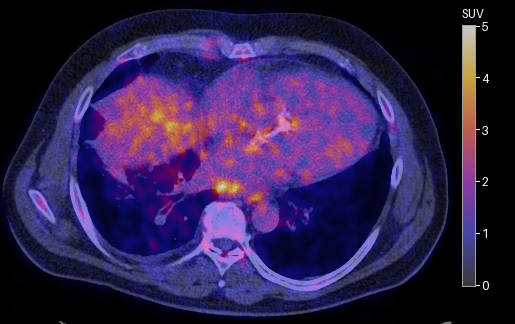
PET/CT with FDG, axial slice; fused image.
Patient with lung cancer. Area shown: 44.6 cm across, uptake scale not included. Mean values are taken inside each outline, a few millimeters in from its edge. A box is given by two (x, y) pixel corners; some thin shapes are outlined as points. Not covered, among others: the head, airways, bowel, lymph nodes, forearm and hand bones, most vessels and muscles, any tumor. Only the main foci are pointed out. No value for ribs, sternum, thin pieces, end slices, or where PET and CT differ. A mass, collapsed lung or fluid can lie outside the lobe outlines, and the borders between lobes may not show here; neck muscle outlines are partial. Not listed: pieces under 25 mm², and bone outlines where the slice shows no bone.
Lower chest and upper abdomen.
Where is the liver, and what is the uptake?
At (97, 77)-(193, 165); SUVmean 2.6.
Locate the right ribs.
At (118, 49)-(137, 60) and (75, 87)-(91, 120) and outline (72, 180) (79, 189) (94, 236) (110, 256) (95, 245) (81, 225) (72, 202) and (166, 232)-(207, 267).
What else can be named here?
Right ventricle: (238, 67)-(336, 111); SUVmean 1.6, below the liver
Left ribs: (340, 58)-(350, 69) and (378, 91)-(393, 123) and (391, 160)-(400, 188) and outline (377, 229) (370, 248) (356, 265) (333, 282) (314, 290) (297, 290) (268, 279) (258, 271) (242, 247) (247, 236) (249, 247) (273, 272) (291, 280) (311, 281) (344, 266)
Myocardium: outline (331, 81) (347, 84) (370, 104) (376, 117) (376, 131) (367, 151) (345, 170) (323, 179) (297, 179) (289, 167) (319, 167) (334, 163) (350, 154) (365, 133) (365, 112) (337, 91) (321, 94) (302, 123) (297, 125) (284, 119) (284, 112) (296, 106) (312, 89); SUVmean 1.8, below the liver
Left lower lobe: (255, 151)-(390, 277); SUVmean 0.6, well below the liver
Right deep back muscles: (169, 258)-(216, 288); SUVmean 0.7
Right scapula: (30, 191)-(53, 220)
Left ventricle: (271, 92)-(365, 166); SUVmean 1.8, below the liver
Right lower lobe: outline (81, 146) (96, 157) (102, 171) (99, 171) (100, 175) (103, 177) (105, 173) (111, 184) (124, 193) (113, 194) (113, 200) (131, 201) (134, 204) (127, 207) (139, 210) (149, 204) (138, 203) (135, 192) (167, 198) (155, 209) (152, 227) (166, 224) (176, 206) (200, 192) (214, 191) (217, 197) (201, 202) (192, 235) (178, 245) (146, 254) (119, 248) (98, 229) (82, 193) (78, 177) and outline (189, 153) (195, 155) (198, 160) (193, 171) (187, 174) (189, 178) (186, 179) (178, 168) (172, 172) (176, 178) (171, 187) (161, 190) (158, 184) (169, 185) (173, 181) (171, 174) (162, 169) (175, 168) (174, 162) (182, 154) and (80, 115)-(101, 143) and (137, 179)-(149, 190); SUVmean 0.8, well below the liver
Left atrium: (212, 140)-(287, 190); SUVmean 1.9 away from the focus, below the liver
Right atrium: (201, 77)-(247, 139); SUVmean 1.9, below the liver
Left deep back muscles: (228, 263)-(270, 296); SUVmean 0.7
Left upper lobe: (378, 134)-(388, 151)
Right middle lobe: outline (149, 55) (156, 55) (156, 59) (145, 71) (92, 102) (98, 89) (118, 66) and (83, 109)-(99, 122)
Vertebrae (parts of two levels): (204, 203)-(245, 240) and (208, 243)-(219, 251) and outline (204, 249) (208, 249) (223, 258) (242, 256) (232, 262) (221, 274) (215, 261) (204, 253) and (229, 249)-(242, 254)
Aorta: (252, 203)-(279, 233); SUVmean 1.8, below the liver
Sternum: (226, 43)-(256, 58)
A focus of increased uptake lies in the chest, near the midline, next to the left atrium and the right lower lobe, at (216, 182)-(227, 191); peak above SUV 5, the top of the scale. Focal uptake at the edge of the left atrium, at (231, 185)-(237, 191): peak SUV 4.7 in this picture.